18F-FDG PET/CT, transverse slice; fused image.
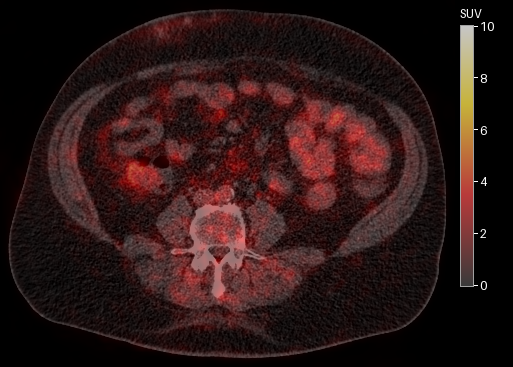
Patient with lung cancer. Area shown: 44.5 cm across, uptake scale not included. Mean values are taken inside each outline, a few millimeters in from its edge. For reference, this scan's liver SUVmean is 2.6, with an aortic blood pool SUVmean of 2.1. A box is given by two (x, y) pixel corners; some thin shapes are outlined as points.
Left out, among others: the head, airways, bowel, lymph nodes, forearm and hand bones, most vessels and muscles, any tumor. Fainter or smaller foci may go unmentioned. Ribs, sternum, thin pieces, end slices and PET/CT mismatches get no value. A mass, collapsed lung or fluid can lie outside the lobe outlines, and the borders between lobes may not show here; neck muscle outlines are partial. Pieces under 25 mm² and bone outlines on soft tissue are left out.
Abdomen.
Structures:
Aorta: (217, 185)-(233, 200)
Inferior vena cava: (193, 188)-(213, 204); SUVmean about 1.9, below the liver
Left deep back muscles: (226, 259)-(296, 309); SUVmean about 1.4
Right deep back muscles: (139, 258)-(212, 308); SUVmean about 1.4
Left psoas: (248, 202)-(282, 247); SUVmean about 1.0
Right psoas: (157, 198)-(190, 241); SUVmean about 1.1
Vertebrae (parts of two levels): (171, 205)-(261, 283) and (200, 259)-(207, 269) and (213, 284)-(222, 295); SUVmean about 2.0
Further areas of uptake in the abdomen or pelvis: (129, 165)-(133, 178); peak SUV 4.2 in this picture.